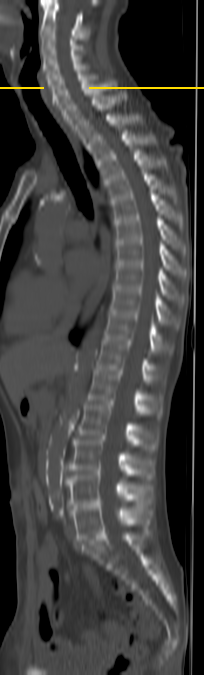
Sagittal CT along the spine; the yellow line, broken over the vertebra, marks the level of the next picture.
The slice is at C6.
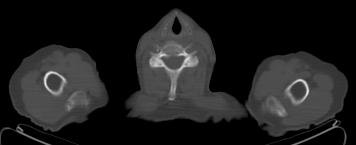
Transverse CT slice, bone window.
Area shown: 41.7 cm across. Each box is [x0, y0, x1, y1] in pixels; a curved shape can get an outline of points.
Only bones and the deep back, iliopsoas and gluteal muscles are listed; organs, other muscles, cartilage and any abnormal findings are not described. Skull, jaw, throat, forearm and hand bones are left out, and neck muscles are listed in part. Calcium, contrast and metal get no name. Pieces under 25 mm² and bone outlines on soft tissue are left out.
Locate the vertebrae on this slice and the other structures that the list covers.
| Structure | Location |
|---|---|
| C6 vertebra | [149, 43, 197, 79] |
| part of C7 | [169, 79, 175, 99] and [189, 57, 197, 61] |
| left humerus | [285, 78, 308, 104] |
| right humerus | [43, 70, 66, 95] |
| left scapula | [269, 98, 285, 116] |
| right scapula | [66, 92, 80, 109] |
| left deep back muscles (part) | [180, 78, 195, 94] |
| right deep back muscles (part) | [151, 79, 164, 94] |